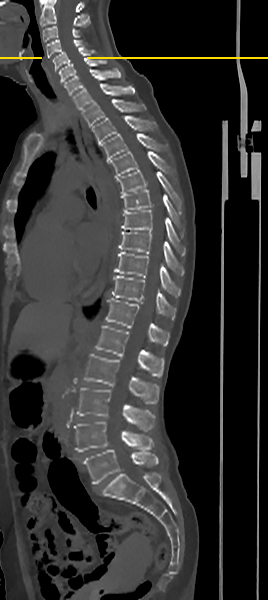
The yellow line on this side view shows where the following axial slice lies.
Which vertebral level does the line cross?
The line runs through the body of C5.
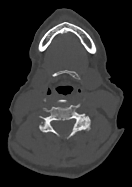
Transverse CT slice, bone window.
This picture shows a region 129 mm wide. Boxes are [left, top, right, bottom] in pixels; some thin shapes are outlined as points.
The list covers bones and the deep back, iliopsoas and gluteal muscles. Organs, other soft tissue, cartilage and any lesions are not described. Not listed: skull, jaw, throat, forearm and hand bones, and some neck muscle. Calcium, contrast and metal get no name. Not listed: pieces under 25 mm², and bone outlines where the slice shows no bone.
The C5 vertebra is at [39, 103, 90, 134].